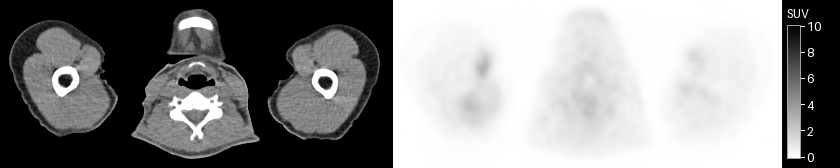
FDG PET/CT, axial slice; left: CT; right: PET, darker meaning more uptake.
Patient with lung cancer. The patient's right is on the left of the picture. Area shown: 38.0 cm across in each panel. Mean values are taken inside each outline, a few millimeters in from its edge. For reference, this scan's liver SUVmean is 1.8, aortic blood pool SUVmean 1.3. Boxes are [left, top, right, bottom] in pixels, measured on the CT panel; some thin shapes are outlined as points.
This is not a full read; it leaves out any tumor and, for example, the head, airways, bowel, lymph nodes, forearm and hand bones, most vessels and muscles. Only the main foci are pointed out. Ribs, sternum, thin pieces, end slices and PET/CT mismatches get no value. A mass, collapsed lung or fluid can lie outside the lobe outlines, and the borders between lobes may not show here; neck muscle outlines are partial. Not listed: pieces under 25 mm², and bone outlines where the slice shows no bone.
Level of the middle cervical spine.
Anatomy and uptake:
- Left humerus: [312, 68, 337, 98]; SUVmean 0.5
- Right humerus: [52, 66, 78, 96]; SUVmean 0.7
- Cervical vertebra: outline 193,92 205,98 217,95 221,114 201,125 201,137 196,134 190,139 193,129 184,120 170,116 176,108 170,103 175,97 181,100; SUVmean 2.1
A focus of increased uptake lies in the right arm or shoulder, at [86, 61, 93, 73]; peak SUV 3.0 in this picture.